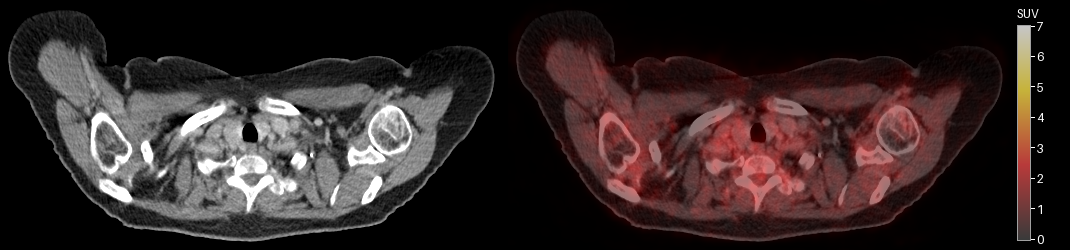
[18F]FDG PET/CT, transverse slice; left: CT; right: fused PET/CT.
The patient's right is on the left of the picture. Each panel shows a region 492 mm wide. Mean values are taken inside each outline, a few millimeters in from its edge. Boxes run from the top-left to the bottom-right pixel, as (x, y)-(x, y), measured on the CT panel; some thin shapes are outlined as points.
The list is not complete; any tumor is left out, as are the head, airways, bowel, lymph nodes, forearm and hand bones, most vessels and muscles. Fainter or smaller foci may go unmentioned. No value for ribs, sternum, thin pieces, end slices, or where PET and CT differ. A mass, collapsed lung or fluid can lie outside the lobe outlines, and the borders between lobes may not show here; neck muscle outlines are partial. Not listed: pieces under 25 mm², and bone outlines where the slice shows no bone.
Level of the thoracic inlet.
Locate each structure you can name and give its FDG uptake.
Structures:
Left thyroid lobe: (253, 117)-(269, 140)
Right thyroid lobe: (224, 121)-(242, 145); SUVmean about 1.7
Left deep back muscles: (255, 189)-(282, 211); SUVmean about 1.1
Right deep back muscles: (218, 188)-(245, 210); SUVmean about 1.2
Left clavicle: (264, 100)-(299, 114); SUVmean about 0.7
Right clavicle: outline (220, 106) (224, 108) (218, 115) (179, 138) (179, 131) (188, 119) and (155, 168)-(165, 176); SUVmean about 0.7
Left humerus: (368, 105)-(411, 156); SUVmean about 1.0
Right humerus: (91, 111)-(131, 174); SUVmean about 1.1
Left scapula: (347, 145)-(385, 165) and (362, 177)-(382, 202); SUVmean about 1.3
Right scapula: (100, 175)-(130, 201) and (142, 142)-(155, 172); SUVmean about 1.2
Vertebrae (parts of two levels): (226, 156)-(269, 207) and (261, 177)-(283, 193); SUVmean about 1.9
Right rib: (198, 160)-(230, 173)
Left ribs: (290, 154)-(305, 168) and (283, 182)-(294, 190)